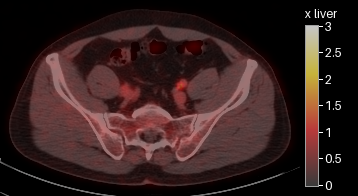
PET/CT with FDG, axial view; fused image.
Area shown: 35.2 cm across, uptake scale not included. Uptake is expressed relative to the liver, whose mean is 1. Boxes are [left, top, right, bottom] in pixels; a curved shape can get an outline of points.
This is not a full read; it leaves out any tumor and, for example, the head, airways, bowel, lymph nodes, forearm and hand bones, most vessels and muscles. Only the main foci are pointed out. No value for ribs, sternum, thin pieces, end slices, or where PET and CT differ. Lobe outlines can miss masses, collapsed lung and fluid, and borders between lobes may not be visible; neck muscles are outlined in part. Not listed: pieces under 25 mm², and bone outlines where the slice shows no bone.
Pelvic level.
Left iliac artery: [180, 80, 186, 86]. Right iliac artery at [120, 84, 128, 92]. Left iliac vein: [174, 91, 185, 104]. The right iliac vein is at [122, 89, 131, 99]. Left deep back muscles, [153, 150, 173, 165], mean uptake 0.3 times the liver's. The right deep back muscles are at [124, 148, 143, 165], mean uptake 0.4 times the liver's. Left gluteus maximus, [182, 140, 262, 172], mean uptake 0.2 times the liver's. Right gluteus maximus [35, 132, 112, 171]: mean uptake 0.2 times the liver's. The left gluteus medius is at outline 264,80 269,83 272,92 269,125 258,133 232,136 216,144 204,146 204,142 217,126 246,110 256,100, mean uptake 0.2 times the liver's. The right gluteus medius is at [30, 82, 95, 143], mean uptake 0.3 times the liver's. Left gluteus minimus: outline 255,71 259,73 259,82 254,99 241,111 225,117 227,112 246,98. Right gluteus minimus at outline 45,69 48,71 54,88 71,109 58,103 50,95 44,78. The left iliopsoas is at [187, 61, 245, 111], mean uptake 0.3 times the liver's. Right iliopsoas, [63, 65, 118, 111], mean uptake 0.3 times the liver's. Left ilium outline 249,60 255,61 257,65 250,77 245,98 217,119 191,156 184,160 178,159 176,151 181,140 193,132 197,116 216,110 232,97 240,86: mean uptake 0.4 times the liver's. Right ilium, outline 51,54 57,54 59,68 72,95 90,111 105,115 105,127 117,135 122,144 123,153 119,159 113,158 104,150 89,122 57,91 51,69 46,62, mean uptake 0.5 times the liver's. The sacrum is at [105, 104, 195, 159], mean uptake 0.5 times the liver's.